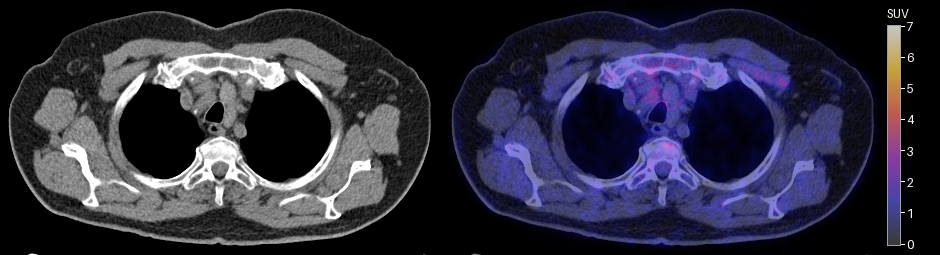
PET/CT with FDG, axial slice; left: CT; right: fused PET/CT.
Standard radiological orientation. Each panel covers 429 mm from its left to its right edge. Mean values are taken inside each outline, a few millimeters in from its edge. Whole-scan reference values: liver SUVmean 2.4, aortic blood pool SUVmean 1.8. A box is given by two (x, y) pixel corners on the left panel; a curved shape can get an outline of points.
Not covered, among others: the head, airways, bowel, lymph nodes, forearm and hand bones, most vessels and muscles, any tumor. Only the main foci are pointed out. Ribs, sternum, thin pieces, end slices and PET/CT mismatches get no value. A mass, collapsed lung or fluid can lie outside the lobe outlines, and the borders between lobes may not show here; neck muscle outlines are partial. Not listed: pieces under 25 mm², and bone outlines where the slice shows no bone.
The slice passes through the chest.
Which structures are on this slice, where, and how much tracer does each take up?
| Structure | Location | Uptake |
|---|---|---|
| left upper lobe | (242, 84)-(327, 180) | SUVmean 0.4, well below the liver |
| right upper lobe | (120, 87)-(203, 176) | SUVmean 0.4, well below the liver |
| left thyroid lobe | (224, 95)-(234, 104) | - |
| left deep back muscles | (225, 184)-(256, 207) | SUVmean 0.8 |
| right deep back muscles | (179, 182)-(213, 204) | SUVmean 0.8 |
| left clavicle | (246, 77)-(253, 84) | - |
| left scapula | outline (359, 160) (368, 160) (369, 168) (355, 172) (347, 186) (335, 197) (333, 205) (339, 216) (327, 217) (326, 204) (317, 196) (324, 198) (336, 193) (347, 181) (353, 162) and (285, 193)-(310, 201) | - |
| right scapula | outline (71, 141) (76, 142) (85, 150) (92, 173) (102, 182) (104, 180) (103, 184) (97, 185) (93, 190) (97, 206) (83, 202) (89, 194) (89, 185) (79, 162) (74, 157) (66, 155) (62, 149) (63, 144) and (106, 179)-(130, 188) | SUVmean 1.2 |
| sternum | (187, 53)-(251, 75) | - |
| vertebrae (parts of two levels) | (200, 137)-(238, 160) and (185, 161)-(215, 189) and outline (225, 161) (232, 161) (237, 170) (243, 171) (252, 181) (253, 187) (248, 189) (232, 176) (227, 176) (230, 164) and (216, 185)-(223, 204) | SUVmean 1.4 |
| right ribs | (156, 74)-(179, 87) and outline (142, 74) (141, 84) (136, 92) (122, 107) (121, 112) (114, 112) (122, 94) and outline (198, 152) (201, 162) (183, 182) (153, 186) (134, 175) (148, 179) (170, 179) (186, 170) | - |
| left ribs | (261, 61)-(284, 87) and (296, 73)-(323, 101) and outline (336, 136) (335, 146) (323, 169) (301, 186) (290, 189) (265, 186) (256, 182) (238, 164) (239, 157) (263, 179) (274, 184) (289, 184) (309, 173) (322, 160) | - |